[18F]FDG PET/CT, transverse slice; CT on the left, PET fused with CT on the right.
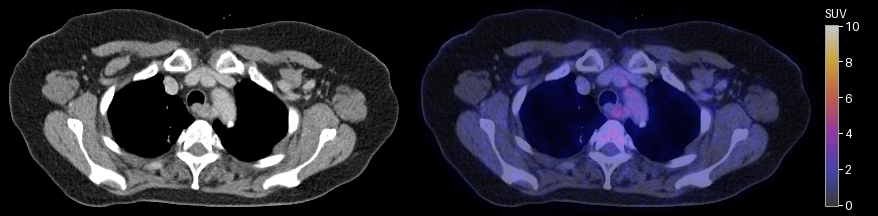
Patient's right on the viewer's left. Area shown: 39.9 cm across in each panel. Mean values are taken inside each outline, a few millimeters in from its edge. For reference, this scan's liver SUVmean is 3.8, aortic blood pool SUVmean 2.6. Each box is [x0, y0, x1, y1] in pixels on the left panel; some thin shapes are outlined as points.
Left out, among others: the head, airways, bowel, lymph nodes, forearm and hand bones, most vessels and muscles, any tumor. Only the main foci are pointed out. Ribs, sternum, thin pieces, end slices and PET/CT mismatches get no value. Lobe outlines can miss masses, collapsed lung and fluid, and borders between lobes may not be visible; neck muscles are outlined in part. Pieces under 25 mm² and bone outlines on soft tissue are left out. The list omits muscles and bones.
The slice passes through the chest.
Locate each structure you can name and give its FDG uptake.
Anatomy and uptake:
Lower lobe of the left lung: [231, 151, 263, 159]
Upper lobe of the left lung: [213, 80, 287, 155]; mean SUV 0.7, well below the liver
Upper lobe of the right lung: [108, 76, 192, 156]; mean SUV 0.8, well below the liver
Aorta: [215, 96, 234, 121]